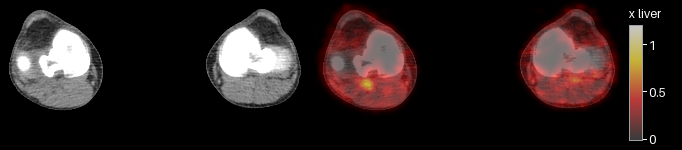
[18F]FDG PET/CT, axial view; left: CT; right: fused PET/CT.
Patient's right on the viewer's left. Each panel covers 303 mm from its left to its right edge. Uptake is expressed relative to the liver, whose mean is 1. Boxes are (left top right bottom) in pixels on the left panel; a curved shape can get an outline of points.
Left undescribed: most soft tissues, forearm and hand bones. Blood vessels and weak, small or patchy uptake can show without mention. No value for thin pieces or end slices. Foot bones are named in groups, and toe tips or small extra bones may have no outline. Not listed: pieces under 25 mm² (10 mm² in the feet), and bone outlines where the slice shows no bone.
At or near the knees.
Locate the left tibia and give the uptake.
At (219 28 289 76); mean uptake 0.1 times the liver's.
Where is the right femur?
At (17 51 32 74).
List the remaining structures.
Right tibia: (37 29 89 77); mean uptake 0.1 times the liver's